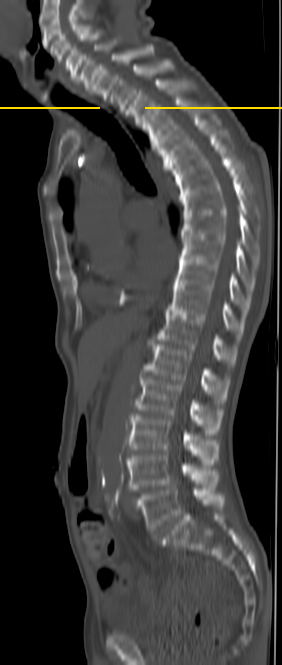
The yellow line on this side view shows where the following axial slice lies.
The line crosses the T2 vertebral body.
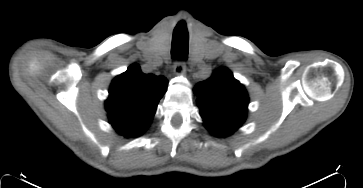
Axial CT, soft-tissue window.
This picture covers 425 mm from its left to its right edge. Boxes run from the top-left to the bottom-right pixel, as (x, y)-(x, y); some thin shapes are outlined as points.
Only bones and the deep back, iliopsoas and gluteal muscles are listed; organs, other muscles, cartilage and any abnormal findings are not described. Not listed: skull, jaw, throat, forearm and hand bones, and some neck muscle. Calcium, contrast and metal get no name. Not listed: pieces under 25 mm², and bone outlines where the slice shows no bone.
Part of T1: (170, 77)-(188, 83). The T2 vertebra is at (163, 85)-(193, 110). The part of T3 is at outline (166, 110) (173, 111) (169, 120) (172, 128) (178, 129) (182, 125) (182, 112) (187, 112) (197, 126) (179, 139) (173, 155) (171, 137) (162, 130). Part of T4: (146, 139)-(155, 148). The left 1st rib is at (234, 74)-(247, 85). Left 2nd rib: (248, 102)-(257, 111). Left 3rd rib at (240, 123)-(253, 133) and (191, 109)-(201, 121). Right 1st rib at (112, 64)-(126, 75). Right 2nd rib at (99, 91)-(107, 100). Right 3rd rib at (100, 121)-(110, 131) and (155, 105)-(163, 118). Right 4th rib at (125, 138)-(148, 147). Left clavicle: (226, 38)-(254, 54). Right clavicle: (94, 36)-(127, 57). Left humerus at (301, 60)-(343, 100). Left scapula: outline (290, 61) (297, 62) (292, 76) (301, 81) (312, 103) (298, 103) (269, 138) (239, 155) (236, 154) (237, 148) (267, 131) (279, 118) (282, 110) (280, 75). The right scapula is at outline (71, 62) (76, 62) (80, 68) (77, 106) (81, 118) (98, 141) (102, 145) (108, 145) (106, 154) (103, 154) (85, 132) (72, 111) (55, 96) (66, 90) (70, 82) (68, 79) (52, 79) (52, 76) and (27, 52)-(46, 72). Left deep back muscles: (179, 133)-(201, 155). Right deep back muscles at (149, 132)-(170, 156).